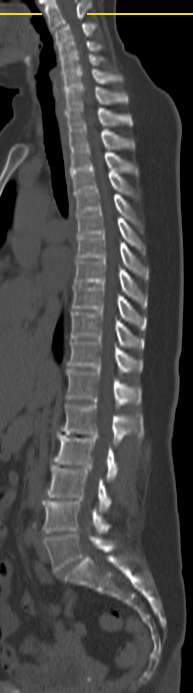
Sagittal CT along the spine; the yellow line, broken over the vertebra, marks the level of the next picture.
The line crosses the C2 vertebral body.
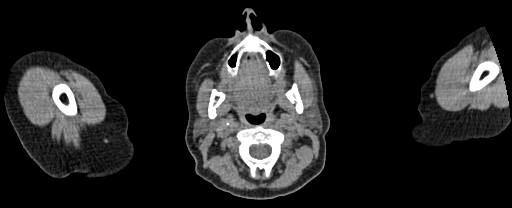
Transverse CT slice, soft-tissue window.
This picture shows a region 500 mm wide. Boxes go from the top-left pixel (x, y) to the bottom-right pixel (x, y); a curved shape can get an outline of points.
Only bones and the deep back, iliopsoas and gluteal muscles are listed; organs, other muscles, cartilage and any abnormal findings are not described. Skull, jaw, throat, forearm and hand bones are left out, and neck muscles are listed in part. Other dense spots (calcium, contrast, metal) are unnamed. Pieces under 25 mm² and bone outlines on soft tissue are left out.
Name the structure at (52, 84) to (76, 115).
Right humerus.
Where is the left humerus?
At (469, 61) to (498, 91).
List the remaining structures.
C2 vertebra: (237, 127) to (282, 175)